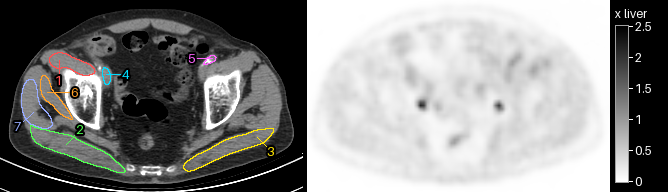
[18F]FDG PET/CT, transverse slice; CT on the left, PET in inverted gray scale on the right.
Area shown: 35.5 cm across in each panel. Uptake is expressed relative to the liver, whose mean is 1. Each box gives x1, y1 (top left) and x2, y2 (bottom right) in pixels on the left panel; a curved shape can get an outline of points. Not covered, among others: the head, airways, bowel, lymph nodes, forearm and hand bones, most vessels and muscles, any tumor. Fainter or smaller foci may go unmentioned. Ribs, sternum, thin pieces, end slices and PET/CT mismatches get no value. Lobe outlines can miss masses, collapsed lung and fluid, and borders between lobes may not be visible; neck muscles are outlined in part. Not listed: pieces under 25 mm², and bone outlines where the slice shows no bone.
The slice passes through the pelvis.
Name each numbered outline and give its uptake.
1: right iliopsoas, mean uptake 0.3 times the liver's
2: right gluteus maximus, mean uptake 0.3 times the liver's
3: left gluteus maximus, mean uptake 0.3 times the liver's
4: right external iliac or femoral vein
5: left external iliac or femoral artery
6: right gluteus minimus, mean uptake 0.3 times the liver's
7: right gluteus medius, mean uptake 0.3 times the liver's
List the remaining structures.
Right external iliac or femoral artery: x1=94 y1=60 x2=101 y2=69
Left external iliac or femoral vein: x1=198 y1=65 x2=206 y2=78
Left gluteus medius: x1=233 y1=80 x2=278 y2=129; mean uptake 0.4 times the liver's
Left gluteus minimus: outline 255,72 262,77 258,98 236,119 229,122; mean uptake 0.3 times the liver's
Left iliopsoas: x1=207 y1=53 x2=252 y2=74; mean uptake 0.6 times the liver's
Left ilium and acetabulum: x1=204 y1=70 x2=240 y2=129; mean uptake 0.3 times the liver's
Right ilium and acetabulum: x1=63 y1=70 x2=100 y2=129; mean uptake 0.2 times the liver's
Coccyx or lowest sacrum: x1=139 y1=167 x2=161 y2=174 and x1=167 y1=166 x2=174 y2=171 and x1=126 y1=165 x2=133 y2=170